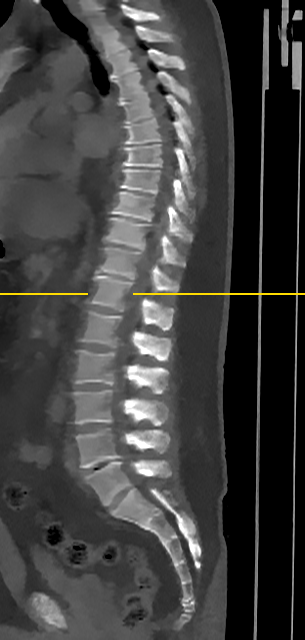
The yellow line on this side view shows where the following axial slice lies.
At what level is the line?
The line runs through the body of T12.
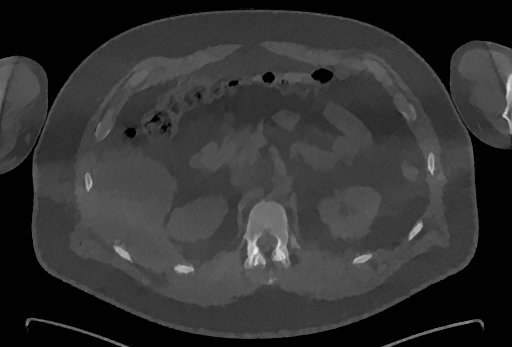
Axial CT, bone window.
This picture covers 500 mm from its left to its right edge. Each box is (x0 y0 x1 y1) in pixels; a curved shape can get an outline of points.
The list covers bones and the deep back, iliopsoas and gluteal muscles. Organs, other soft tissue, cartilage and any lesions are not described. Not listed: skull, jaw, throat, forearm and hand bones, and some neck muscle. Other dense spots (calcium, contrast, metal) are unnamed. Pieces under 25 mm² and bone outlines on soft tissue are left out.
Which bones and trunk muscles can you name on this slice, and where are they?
| Structure | Location |
|---|---|
| part of T11 | (253 254 264 264) and (273 254 281 261) |
| T12 vertebra | (244 202 289 268) |
| left 8th rib | (401 104 414 119) |
| left 9th rib | (428 152 433 173) |
| left 10th rib | (409 221 422 239) |
| left 11th rib | (352 254 371 263) |
| left 12th rib | (292 238 296 246) |
| right 8th rib | (95 123 110 139) |
| right 9th rib | (84 172 91 190) |
| right 10th rib | (114 244 130 260) |
| right 11th rib | (174 264 194 273) |
| left humerus | (504 73 511 132) |
| left deep back muscles | (278 255 365 296) |
| right deep back muscles | (174 260 262 302) |